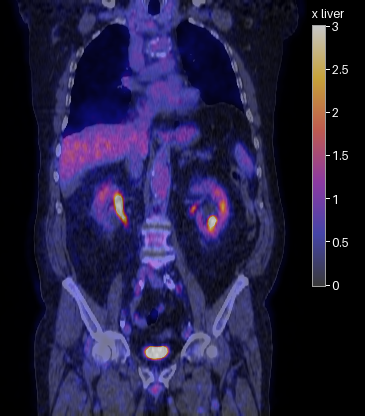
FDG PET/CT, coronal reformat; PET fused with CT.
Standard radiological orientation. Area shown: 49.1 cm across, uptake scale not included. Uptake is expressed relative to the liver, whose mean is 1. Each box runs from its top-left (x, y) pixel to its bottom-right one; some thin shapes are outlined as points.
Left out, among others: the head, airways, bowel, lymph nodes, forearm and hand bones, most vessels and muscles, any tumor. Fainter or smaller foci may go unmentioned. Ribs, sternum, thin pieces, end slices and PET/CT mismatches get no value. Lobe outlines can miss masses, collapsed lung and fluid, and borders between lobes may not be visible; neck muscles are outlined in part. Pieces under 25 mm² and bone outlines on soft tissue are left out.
The plane lies in the middle of the trunk.
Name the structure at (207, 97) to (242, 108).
Lower lobe of the left lung.
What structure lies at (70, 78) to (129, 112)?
Middle lobe of the right lung, about 0.3 x liver.
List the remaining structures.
Right iliac artery: (134, 282) to (143, 293)
Pancreas: (196, 153) to (210, 159)
Left ventricle: (178, 97) to (182, 105)
Left kidney: (191, 181) to (228, 237); about 1.3 x liver
Right clavicle: (103, 0) to (113, 8)
Left iliopsoas muscle: outline (180, 256) (184, 271) (193, 278) (193, 281) (200, 288) (206, 310) (209, 310) (215, 300) (218, 300) (221, 294) (231, 285) (228, 299) (225, 300) (213, 319) (210, 331) (195, 331) (188, 288) (180, 265) and (214, 350) to (230, 377); about 0.3 x liver
Vertebrae (parts of three levels): (147, 216) to (169, 224) and (142, 228) to (170, 249) and (144, 256) to (173, 265); about 0.8 x liver
Left external iliac or femoral vein: (182, 328) to (190, 337)
Aorta: (150, 156) to (168, 199) and (148, 38) to (168, 52); about 0.9 x liver
Left gluteus minimus: (229, 297) to (244, 334); about 0.3 x liver
Right iliac bone, acetabulum and superior pubic ramus: outline (65, 278) (71, 278) (71, 281) (74, 282) (80, 296) (83, 297) (86, 306) (96, 319) (100, 331) (104, 335) (106, 332) (116, 332) (117, 335) (121, 335) (124, 338) (129, 350) (128, 359) (125, 359) (124, 362) (116, 362) (115, 359) (111, 359) (108, 347) (104, 346) (103, 343) (99, 343) (89, 334) (84, 319) (81, 318) (77, 300) (69, 290) (63, 287); about 0.5 x liver
Left lobe of the thyroid: (157, 3) to (170, 24); about 0.6 x liver
Right lobe of the thyroid: (138, 3) to (154, 24); about 0.7 x liver
Upper lobe of the left lung: (177, 22) to (239, 99); about 0.3 x liver
Stomach with its contents: (166, 125) to (200, 146); about 0.8 x liver
Right iliopsoas muscle: (83, 278) to (121, 331) and (84, 363) to (97, 381); about 0.3 x liver
Left femur: (206, 344) to (217, 359)
Bladder: (142, 347) to (169, 359); peak above the display maximum of 3 x liver
Upper lobe of the right lung: (73, 25) to (128, 90); about 0.2 x liver
Portal or splenic vein: (181, 153) to (190, 155)
Right ribs: (112, 19) to (124, 24) and (93, 31) to (99, 40) and (76, 47) to (83, 55) and (70, 63) to (75, 71) and (69, 78) to (72, 87) and (66, 97) to (69, 105) and (62, 116) to (67, 130) and (56, 144) to (59, 155) and (53, 172) to (58, 180) and (56, 203) to (60, 212)
Left ribs: (189, 19) to (202, 27) and (211, 31) to (217, 37) and (224, 44) to (231, 52) and (232, 63) to (236, 71) and (237, 78) to (241, 87) and (241, 94) to (245, 102) and (247, 109) to (252, 121) and (254, 138) to (258, 149) and (257, 169) to (261, 177)
Right external iliac artery: (120, 316) to (124, 327)
Pulmonary artery: (139, 59) to (173, 80); about 0.7 x liver
Left pubis: (159, 363) to (176, 387); about 0.4 x liver
Right external iliac vein: (122, 325) to (129, 334)
Heart muscle: (177, 88) to (198, 115)
Liver: (59, 125) to (132, 199) and (140, 141) to (147, 159); mean uptake on this slice 1.1 times the whole liver's mean
Left adrenal: (178, 156) to (185, 168)
Left iliac vein: (149, 272) to (162, 287)
Lower lobe of the right lung: (64, 100) to (125, 133); about 0.5 x liver
Left clavicle: (193, 0) to (204, 5)
Right femur: (92, 344) to (110, 362)
Right gluteus medius: (56, 300) to (69, 334); about 0.4 x liver
Right atrium: (138, 109) to (147, 115)
Left pelvic bone around the acetabulum: (180, 332) to (208, 362); about 0.4 x liver
Right kidney: (90, 185) to (120, 230)
Spleen: (234, 144) to (253, 174); about 0.8 x liver
Left iliac bone: outline (239, 275) (244, 275) (247, 278) (247, 284) (234, 297) (231, 312) (226, 319) (224, 327) (220, 334) (215, 337) (212, 334) (215, 319) (223, 309) (224, 303); about 0.5 x liver
IVC: (125, 113) to (151, 177); about 0.8 x liver
Right gluteus minimus: (67, 294) to (80, 334); about 0.4 x liver
Right pubis: (138, 366) to (153, 387); about 0.3 x liver
Left iliac artery: (163, 275) to (174, 290)
Left external iliac artery: (188, 322) to (191, 331)
Right common iliac vein: (137, 266) to (146, 281)
Left gluteus medius: (241, 294) to (250, 331)
Left atrium: (144, 81) to (181, 112); about 0.8 x liver
On PET there is increased uptake at (207, 216) to (216, 230) and (221, 203) to (223, 209), in or next to the left kidney (brightest of these: peak above the display maximum of 3 x liver). Increased uptake in or close to the right kidney lies at (114, 194) to (126, 221); peak above the display maximum of 3 x liver.